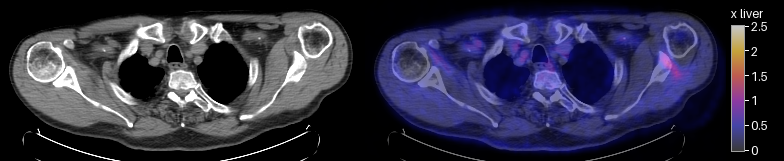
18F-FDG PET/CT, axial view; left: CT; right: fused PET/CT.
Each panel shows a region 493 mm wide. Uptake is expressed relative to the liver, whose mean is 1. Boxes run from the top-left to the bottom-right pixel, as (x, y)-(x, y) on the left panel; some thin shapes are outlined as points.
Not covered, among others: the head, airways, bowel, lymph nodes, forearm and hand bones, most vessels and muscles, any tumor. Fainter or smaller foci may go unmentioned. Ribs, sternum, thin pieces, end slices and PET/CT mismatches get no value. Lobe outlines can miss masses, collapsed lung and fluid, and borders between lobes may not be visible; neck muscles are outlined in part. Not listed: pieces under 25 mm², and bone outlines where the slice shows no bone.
The slice passes through the thoracic inlet.
| Structure | Location | Uptake |
|---|---|---|
| left upper lobe | (198, 43)-(247, 102) | mean uptake 0.2 times the liver's |
| right upper lobe | (121, 55)-(163, 97) | mean uptake 0.3 times the liver's |
| left deep back muscles | (186, 106)-(208, 125) | mean uptake 0.3 times the liver's |
| right deep back muscles | (153, 103)-(178, 126) | mean uptake 0.3 times the liver's |
| left clavicle | (189, 23)-(208, 42) | mean uptake 0.3 times the liver's |
| right clavicle | (137, 23)-(164, 41) | mean uptake 0.4 times the liver's |
| left humerus | (299, 23)-(331, 58) | mean uptake 0.3 times the liver's |
| right humerus | (27, 41)-(64, 82) | mean uptake 0.2 times the liver's |
| left scapula | outline (295, 51) (306, 61) (306, 67) (300, 77) (282, 88) (264, 109) (251, 117) (241, 118) (242, 115) (253, 114) (272, 99) (285, 80) (293, 63) | mean uptake 0.3 times the liver's |
| right scapula | outline (68, 63) (76, 74) (82, 92) (87, 97) (117, 112) (131, 125) (121, 116) (102, 109) (82, 95) (55, 86) (53, 81) and (64, 40)-(72, 47) | mean uptake 0.2 times the liver's |
| vertebrae (parts of two levels) | (168, 70)-(196, 88) and outline (191, 91) (193, 91) (207, 104) (209, 108) (208, 110) (205, 111) (196, 104) (193, 99) (186, 99) and (169, 92)-(177, 97) and (168, 94)-(184, 106) | mean uptake 0.6 times the liver's |
| right ribs | (118, 41)-(136, 64) and (113, 85)-(134, 104) | - |
| left ribs | (213, 25)-(230, 42) and (249, 63)-(257, 84) and outline (197, 84) (207, 96) (227, 107) (230, 111) (221, 112) (210, 106) (198, 93) (196, 89) | - |